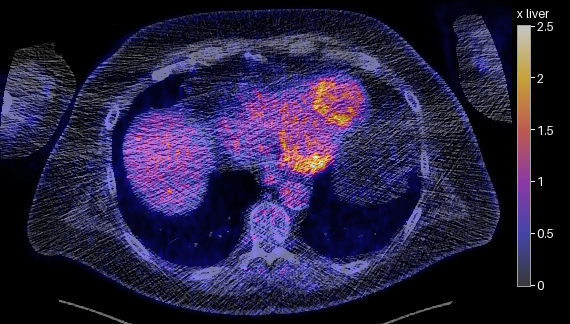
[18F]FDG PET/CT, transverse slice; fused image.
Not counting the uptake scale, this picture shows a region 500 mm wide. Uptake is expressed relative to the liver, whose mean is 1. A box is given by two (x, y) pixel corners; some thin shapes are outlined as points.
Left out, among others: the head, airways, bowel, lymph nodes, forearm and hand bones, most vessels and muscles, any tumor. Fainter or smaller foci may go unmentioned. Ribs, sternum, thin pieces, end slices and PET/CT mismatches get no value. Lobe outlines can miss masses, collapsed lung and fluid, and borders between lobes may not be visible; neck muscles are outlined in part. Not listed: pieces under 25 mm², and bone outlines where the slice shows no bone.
Level of the lung bases and upper abdomen.
Liver, (126, 115)-(208, 206), mean uptake on this slice 0.9 times the whole liver's mean. Lower lobe of the left lung, (299, 167)-(417, 258), about 0.2 x liver. Lower lobe of the right lung (112, 118)-(257, 266): about 0.2 x liver. Middle lobe of the right lung (127, 78)-(185, 120): about 0.2 x liver. Heart muscle, (283, 78)-(368, 171), about 1.2 x liver. Right atrium, (223, 117)-(264, 154), about 0.8 x liver. Left ventricle, (329, 91)-(359, 125), about 1.2 x liver. The right ventricle is at (246, 77)-(339, 141), about 1.0 x liver. Aorta (279, 182)-(309, 210): about 0.8 x liver. IVC: (230, 152)-(251, 169). Left paraspinal muscles (274, 260)-(330, 289): about 0.4 x liver. Right paraspinal muscles, (215, 260)-(264, 290), about 0.4 x liver. Right humerus at (2, 93)-(12, 114). Vertebra (240, 203)-(294, 267): about 0.6 x liver. Right ribs at (106, 105)-(119, 127) and (108, 168)-(115, 192) and (124, 232)-(150, 260) and (191, 267)-(218, 277). The left ribs are at (404, 90)-(419, 111) and (421, 151)-(428, 172) and (405, 208)-(420, 236) and (337, 260)-(368, 272).